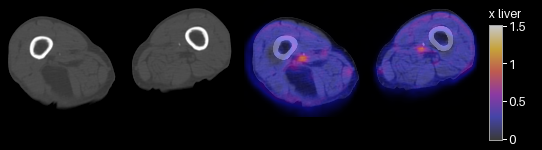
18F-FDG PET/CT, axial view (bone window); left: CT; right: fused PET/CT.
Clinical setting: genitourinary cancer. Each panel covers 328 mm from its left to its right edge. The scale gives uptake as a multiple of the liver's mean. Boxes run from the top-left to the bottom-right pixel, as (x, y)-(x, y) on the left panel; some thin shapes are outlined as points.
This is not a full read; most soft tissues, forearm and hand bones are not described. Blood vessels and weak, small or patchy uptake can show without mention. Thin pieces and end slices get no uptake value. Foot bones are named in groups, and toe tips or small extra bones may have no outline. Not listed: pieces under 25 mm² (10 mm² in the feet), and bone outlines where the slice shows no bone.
Thigh level.
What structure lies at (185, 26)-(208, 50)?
Left femur, about 0.2 x liver.
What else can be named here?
Right femur: (29, 35)-(52, 59); about 0.2 x liver